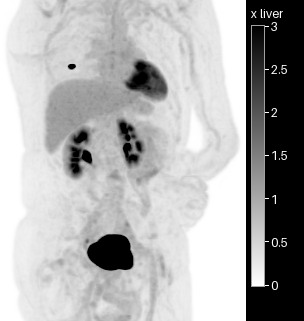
MIP of an FDG PET scan, right anterior oblique view, rotated 35°, shoulders to thighs, in inverted gray scale.
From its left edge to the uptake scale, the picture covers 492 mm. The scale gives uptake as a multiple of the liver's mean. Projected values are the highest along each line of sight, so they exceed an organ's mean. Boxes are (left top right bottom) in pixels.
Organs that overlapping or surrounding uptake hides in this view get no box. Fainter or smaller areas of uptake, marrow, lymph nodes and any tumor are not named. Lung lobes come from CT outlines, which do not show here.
Visible uptake, head to foot:
Heart: (96 51 168 101); peak above the display maximum of 3 x liver
Liver: (44 79 140 158); around 1.1 on the scale as projected
Left kidney: (112 111 150 173); peak above the display maximum of 3 x liver
Right kidney: (60 123 95 187); peak above the display maximum of 3 x liver
Bladder: (86 233 134 272); peak above the display maximum of 3 x liver
There is a focus of increased uptake in or next to an arm or hand (peak above the display maximum of 3 x liver), at (67 63 76 69).